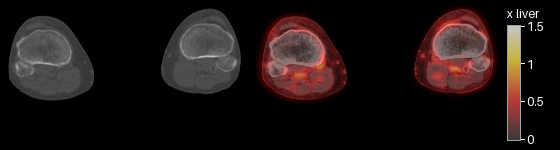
18F-FDG PET/CT, transverse slice (bone window); left: CT; right: fused PET/CT.
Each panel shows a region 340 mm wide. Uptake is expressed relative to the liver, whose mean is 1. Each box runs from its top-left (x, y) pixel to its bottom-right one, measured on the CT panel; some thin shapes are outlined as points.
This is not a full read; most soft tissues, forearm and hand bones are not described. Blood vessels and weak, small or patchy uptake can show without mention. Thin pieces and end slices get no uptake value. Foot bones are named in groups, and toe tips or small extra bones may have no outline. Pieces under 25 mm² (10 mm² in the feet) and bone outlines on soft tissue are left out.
Knee region.
Left fibula, (215, 56) to (236, 71), about 0.2 x liver. Right fibula (15, 60) to (35, 76): about 0.1 x liver. Left tibia, (179, 23) to (233, 59), about 0.1 x liver. Right tibia, (17, 29) to (71, 66), about 0.1 x liver.